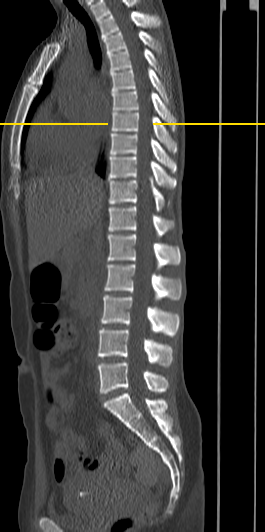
Sagittal CT along the spine; the yellow line, broken over the vertebra, marks the level of the next picture.
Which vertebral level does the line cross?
The slice is at T8.
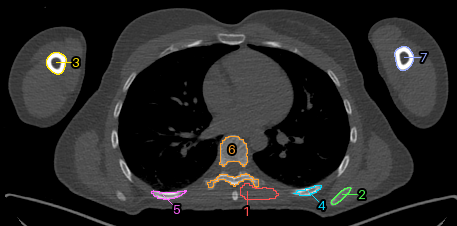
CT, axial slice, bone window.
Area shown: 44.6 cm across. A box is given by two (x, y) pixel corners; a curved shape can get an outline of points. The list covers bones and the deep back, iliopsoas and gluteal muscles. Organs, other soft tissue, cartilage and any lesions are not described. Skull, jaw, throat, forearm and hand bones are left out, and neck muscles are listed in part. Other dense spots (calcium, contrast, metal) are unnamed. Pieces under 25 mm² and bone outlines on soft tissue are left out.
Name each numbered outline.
1: left paraspinal muscles
2: left scapula
3: right humerus
4: left rib 8
5: right rib 8
6: T8
7: left humerus
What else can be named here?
Part of T7: (233, 191)-(236, 199)
Left rib 4: (327, 70)-(338, 84)
Left rib 5: (344, 99)-(350, 113)
Left rib 6: (351, 126)-(356, 141)
Left rib 7: (337, 154)-(349, 175)
Right rib 3: (162, 45)-(176, 55)
Right rib 4: (123, 73)-(135, 89)
Right rib 5: (114, 100)-(121, 116)
Right rib 6: (111, 130)-(116, 147)
Right rib 7: (119, 159)-(130, 179)
Sternum: (217, 33)-(245, 44)
Right scapula: (117, 191)-(124, 199)
Right paraspinal muscles: (193, 182)-(230, 201)